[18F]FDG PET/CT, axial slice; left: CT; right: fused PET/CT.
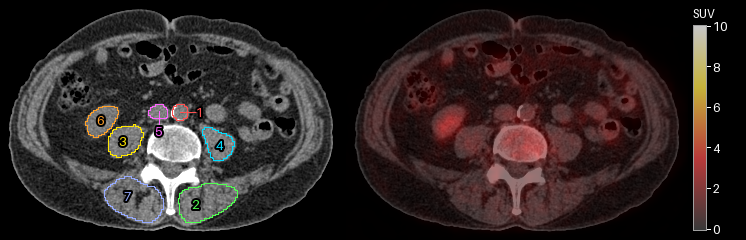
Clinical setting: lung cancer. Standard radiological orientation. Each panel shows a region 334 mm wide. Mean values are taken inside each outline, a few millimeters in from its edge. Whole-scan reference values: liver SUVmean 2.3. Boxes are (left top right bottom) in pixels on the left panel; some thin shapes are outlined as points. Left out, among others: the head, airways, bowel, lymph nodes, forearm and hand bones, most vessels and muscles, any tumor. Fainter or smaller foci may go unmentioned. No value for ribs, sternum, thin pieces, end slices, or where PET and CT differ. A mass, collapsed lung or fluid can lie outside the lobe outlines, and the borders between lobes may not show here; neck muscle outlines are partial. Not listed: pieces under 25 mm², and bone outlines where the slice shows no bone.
Abdomen.
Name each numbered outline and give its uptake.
1: aorta, mean SUV 1.4, below the liver
2: left paraspinal muscles, mean SUV 0.8
3: right psoas muscle, mean SUV 1.2
4: left psoas muscle, mean SUV 1.1
5: IVC, mean SUV 1.4, below the liver
6: right kidney, mean SUV 2.5, similar to the liver
7: right paraspinal muscles, mean SUV 0.8
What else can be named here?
Vertebrae (parts of two levels): (147 124 200 161) and outline 150,166 155,167 168,181 194,169 192,174 198,182 182,182 175,187 172,214 167,212 167,193 161,181 152,178 144,182 and (141 167 147 177); mean SUV 2.2